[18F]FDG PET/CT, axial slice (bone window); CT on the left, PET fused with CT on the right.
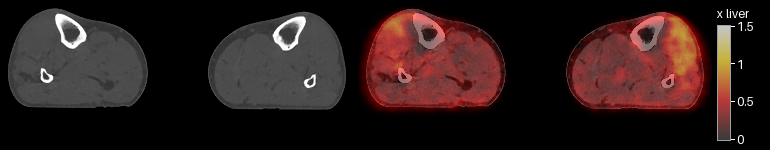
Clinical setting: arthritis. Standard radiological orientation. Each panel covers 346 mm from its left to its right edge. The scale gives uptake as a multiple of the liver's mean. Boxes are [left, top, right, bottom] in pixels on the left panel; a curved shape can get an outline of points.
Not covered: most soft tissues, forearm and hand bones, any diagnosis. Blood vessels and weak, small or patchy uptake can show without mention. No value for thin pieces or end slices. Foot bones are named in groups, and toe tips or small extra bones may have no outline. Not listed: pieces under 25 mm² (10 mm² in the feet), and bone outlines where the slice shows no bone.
Lower legs.
[{"structure": "left fibula", "location": "[305, 74, 316, 87]"}, {"structure": "right fibula", "location": "[40, 68, 53, 82]"}, {"structure": "left tibia", "location": "[272, 16, 305, 50]", "uptake": "mean uptake 0.2 times the liver's"}, {"structure": "right tibia", "location": "[54, 13, 86, 49]", "uptake": "mean uptake 0.2 times the liver's"}]